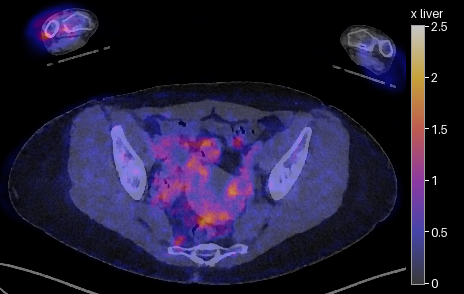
[18F]FDG PET/CT, axial view; PET fused with CT.
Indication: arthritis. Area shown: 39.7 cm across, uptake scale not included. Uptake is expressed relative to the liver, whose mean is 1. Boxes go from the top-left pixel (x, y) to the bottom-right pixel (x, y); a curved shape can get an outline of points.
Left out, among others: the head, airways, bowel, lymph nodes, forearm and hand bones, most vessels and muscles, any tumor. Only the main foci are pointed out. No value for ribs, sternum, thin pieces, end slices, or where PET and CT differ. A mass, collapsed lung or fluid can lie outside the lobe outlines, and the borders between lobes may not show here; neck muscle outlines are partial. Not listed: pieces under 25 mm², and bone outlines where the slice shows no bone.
Pelvis.
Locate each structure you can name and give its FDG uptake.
Left external iliac artery: (253, 140) to (261, 147). Right external iliac artery: (154, 134) to (161, 145). Left external iliac vein at (247, 148) to (256, 164). Right external iliac vein: (157, 143) to (167, 158). The left gluteus maximus is at outline (341, 179) (340, 201) (332, 212) (263, 253) (253, 255) (250, 252) (251, 245) (274, 220) (312, 202), mean uptake 0.3 times the liver's. Right gluteus maximus, outline (77, 182) (155, 234) (163, 243) (167, 258) (157, 258) (129, 236) (117, 232) (83, 209) (73, 195) (73, 185), mean uptake 0.3 times the liver's. Left gluteus medius (293, 123) to (344, 204): mean uptake 0.3 times the liver's. The right gluteus medius is at (70, 117) to (106, 192), mean uptake 0.3 times the liver's. The left gluteus minimus is at outline (319, 126) (324, 126) (324, 135) (318, 158) (307, 181) (297, 189) (310, 153) (311, 137), mean uptake 0.4 times the liver's. The right gluteus minimus is at (94, 119) to (121, 189), mean uptake 0.3 times the liver's. Left iliopsoas (256, 116) to (307, 167): mean uptake 0.3 times the liver's. The right iliopsoas is at (113, 111) to (153, 164), mean uptake 0.3 times the liver's. Left ilium, (268, 126) to (312, 199), mean uptake 0.5 times the liver's. Right ilium, (111, 126) to (146, 199), mean uptake 0.5 times the liver's. The sacrum is at (168, 243) to (247, 266), mean uptake 0.4 times the liver's.